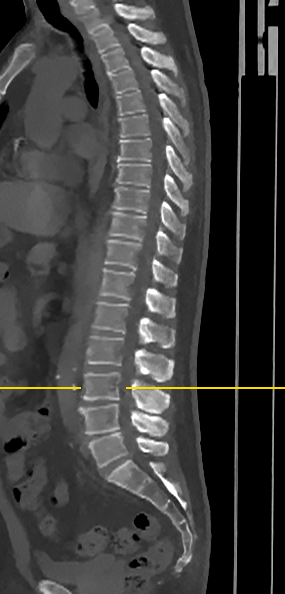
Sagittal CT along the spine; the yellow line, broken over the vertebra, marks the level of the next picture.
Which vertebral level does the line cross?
Level: L3.
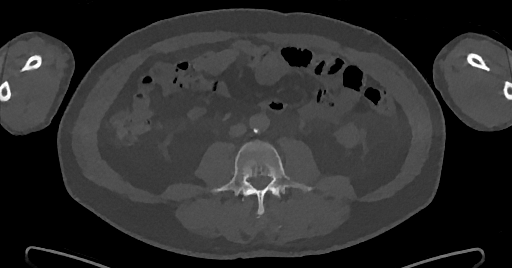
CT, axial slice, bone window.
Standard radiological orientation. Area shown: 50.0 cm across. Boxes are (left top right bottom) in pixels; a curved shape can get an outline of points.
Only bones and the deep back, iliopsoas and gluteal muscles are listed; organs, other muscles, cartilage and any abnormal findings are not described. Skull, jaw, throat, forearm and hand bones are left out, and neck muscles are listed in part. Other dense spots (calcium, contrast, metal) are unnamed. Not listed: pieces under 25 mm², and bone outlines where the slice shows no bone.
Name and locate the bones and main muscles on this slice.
Structures:
L3: outline 254,141 267,142 274,147 285,175 310,187 286,186 283,192 279,190 279,195 264,192 260,215 257,214 256,194 243,194 242,191 235,194 233,189 214,191 232,180 238,150
Left paraspinal muscles: (268 190 344 238)
Right paraspinal muscles: (181 196 256 238)
Left psoas muscle: (280 138 317 178)
Right psoas muscle: (200 142 233 181)